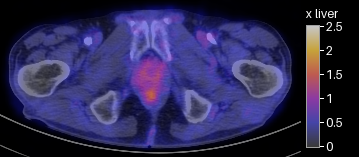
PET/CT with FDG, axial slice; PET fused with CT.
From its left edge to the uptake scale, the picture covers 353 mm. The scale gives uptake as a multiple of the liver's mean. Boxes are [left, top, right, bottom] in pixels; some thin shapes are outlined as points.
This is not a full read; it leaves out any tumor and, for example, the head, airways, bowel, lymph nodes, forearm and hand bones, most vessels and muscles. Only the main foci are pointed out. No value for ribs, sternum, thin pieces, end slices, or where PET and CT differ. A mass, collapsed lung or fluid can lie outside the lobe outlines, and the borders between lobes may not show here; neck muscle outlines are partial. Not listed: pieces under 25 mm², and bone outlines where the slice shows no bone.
The slice passes through the pelvis.
Right femoral artery: [84, 37, 90, 44]. Left gluteus maximus, [172, 99, 270, 138], mean uptake 0.4 times the liver's. The right gluteus maximus is at [30, 99, 136, 135], mean uptake 0.4 times the liver's. Left iliopsoas [223, 40, 245, 57]: mean uptake 0.5 times the liver's. Right iliopsoas [56, 43, 76, 59]: mean uptake 0.3 times the liver's. Left ischium, [183, 90, 211, 122], mean uptake 0.2 times the liver's. Left pubic body [150, 18, 170, 61]: mean uptake 0.6 times the liver's. Right ischium, [90, 91, 116, 124], mean uptake 0.2 times the liver's. Right pubic body [128, 20, 148, 59]: mean uptake 0.5 times the liver's. Left femur, [232, 59, 282, 97], mean uptake 0.1 times the liver's. Right femur, [18, 60, 69, 97], mean uptake 0.1 times the liver's.